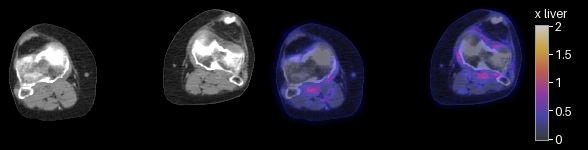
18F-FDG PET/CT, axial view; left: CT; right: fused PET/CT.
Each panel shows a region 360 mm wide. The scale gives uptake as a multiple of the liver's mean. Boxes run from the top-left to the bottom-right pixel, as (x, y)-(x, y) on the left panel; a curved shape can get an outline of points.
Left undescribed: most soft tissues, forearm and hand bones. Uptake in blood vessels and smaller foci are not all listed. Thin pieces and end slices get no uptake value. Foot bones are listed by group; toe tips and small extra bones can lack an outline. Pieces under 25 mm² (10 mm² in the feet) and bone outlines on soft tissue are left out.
Level of the knees.
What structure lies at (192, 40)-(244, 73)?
Left tibia, mean uptake 0.1 times the liver's.
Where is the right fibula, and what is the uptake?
At (18, 85)-(33, 98); mean uptake 0.1 times the liver's.
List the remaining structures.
Right tibia: (16, 44)-(68, 86); mean uptake 0.1 times the liver's
Left fibula: (229, 74)-(242, 85)
Left patella: (224, 15)-(235, 22)
Left femur: (197, 32)-(208, 44)